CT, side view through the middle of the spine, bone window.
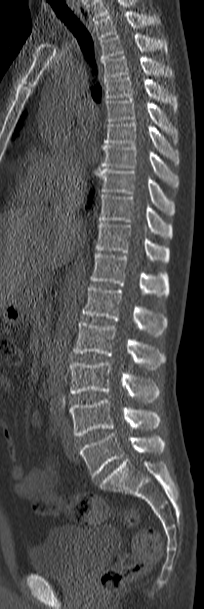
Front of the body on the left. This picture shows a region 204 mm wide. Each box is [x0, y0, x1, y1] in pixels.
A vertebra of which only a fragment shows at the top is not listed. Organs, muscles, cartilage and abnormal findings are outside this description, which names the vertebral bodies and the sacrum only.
T1: [88, 0, 104, 16] (only partly shown). T2 at [96, 19, 115, 35]. The T3 vertebra is at [101, 38, 121, 55]. The T4 vertebra is at [104, 59, 127, 76]. The T5 vertebra is at [105, 77, 131, 97]. T6 at [107, 101, 133, 120]. T7: [107, 124, 135, 142]. T8: [105, 148, 135, 168]. T9: [101, 169, 133, 193]. T10: [101, 195, 132, 219]. T11: [98, 225, 130, 250]. T12 at [93, 255, 126, 282]. The L1 vertebra is at [85, 288, 121, 318]. L2: [75, 323, 114, 353]. L3 at [71, 363, 110, 393]. L4 at [71, 401, 111, 435]. L5: [81, 436, 121, 473]. Sacrum and coccyx at [100, 459, 180, 587].